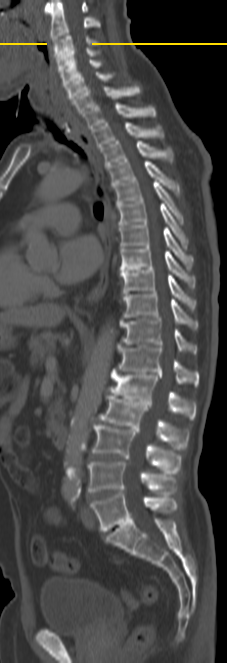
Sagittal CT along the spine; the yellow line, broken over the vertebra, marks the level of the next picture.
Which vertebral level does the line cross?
The slice is at C3.
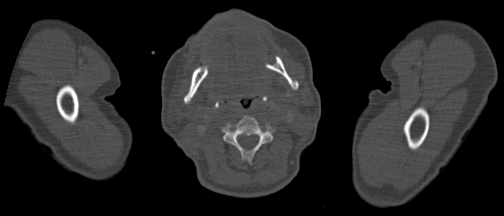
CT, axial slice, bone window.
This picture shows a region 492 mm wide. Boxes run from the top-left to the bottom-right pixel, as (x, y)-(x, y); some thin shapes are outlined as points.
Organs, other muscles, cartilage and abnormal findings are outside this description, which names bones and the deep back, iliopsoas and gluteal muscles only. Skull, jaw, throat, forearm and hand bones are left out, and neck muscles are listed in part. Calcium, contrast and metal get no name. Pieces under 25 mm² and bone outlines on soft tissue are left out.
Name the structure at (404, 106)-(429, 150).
Left humerus.
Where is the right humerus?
At (56, 84)-(78, 124).
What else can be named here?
C3 vertebra: outline (244, 116) (254, 118) (261, 132) (268, 129) (266, 123) (274, 129) (271, 133) (273, 139) (260, 144) (251, 163) (241, 159) (240, 150) (233, 143) (226, 142) (221, 131) (228, 123) (231, 124) (230, 131) (234, 132) (237, 129) (235, 124)